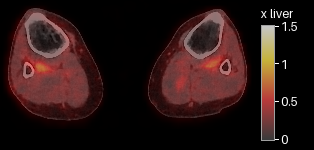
PET/CT with FDG, axial slice; fused image.
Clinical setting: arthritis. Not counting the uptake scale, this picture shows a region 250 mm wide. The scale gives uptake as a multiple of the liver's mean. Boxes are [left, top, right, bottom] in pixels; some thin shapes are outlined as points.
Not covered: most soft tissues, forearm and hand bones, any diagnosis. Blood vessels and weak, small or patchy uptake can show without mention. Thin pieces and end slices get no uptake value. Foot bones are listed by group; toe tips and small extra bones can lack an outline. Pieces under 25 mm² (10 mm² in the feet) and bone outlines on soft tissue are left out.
The slice passes through the lower legs.
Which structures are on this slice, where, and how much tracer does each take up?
Anatomy and uptake:
Left fibula: [220, 59, 230, 75]
Right fibula: [24, 62, 33, 76]
Left tibia: [185, 11, 224, 59]; mean uptake 0.1 times the liver's
Right tibia: [25, 13, 69, 58]; mean uptake 0.1 times the liver's